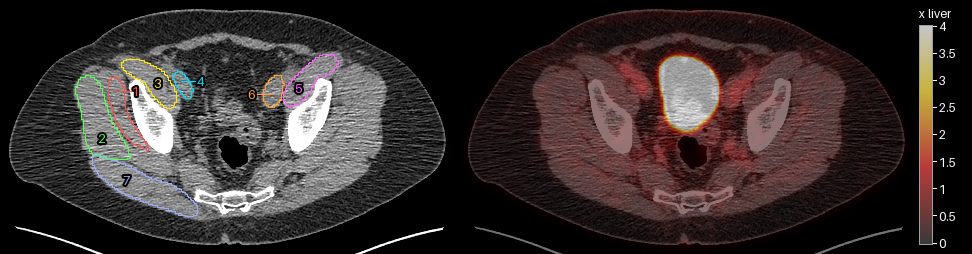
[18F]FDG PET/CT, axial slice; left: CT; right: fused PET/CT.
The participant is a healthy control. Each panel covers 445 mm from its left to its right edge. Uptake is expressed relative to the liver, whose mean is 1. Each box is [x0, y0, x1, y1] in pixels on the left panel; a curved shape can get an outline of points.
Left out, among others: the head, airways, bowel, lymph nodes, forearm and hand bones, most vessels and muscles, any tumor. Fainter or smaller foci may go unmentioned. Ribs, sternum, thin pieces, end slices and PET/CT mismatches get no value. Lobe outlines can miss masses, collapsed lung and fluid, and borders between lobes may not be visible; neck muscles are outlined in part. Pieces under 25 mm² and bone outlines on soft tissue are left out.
The slice passes through the pelvis.
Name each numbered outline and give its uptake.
1: right gluteus minimus, mean uptake 0.4 times the liver's
2: right gluteus medius, mean uptake 0.3 times the liver's
3: right iliopsoas, mean uptake 0.4 times the liver's
4: right external iliac vein, mean uptake 1.0 times the liver's
5: left iliopsoas, mean uptake 0.4 times the liver's
6: left external iliac vein, mean uptake 0.9 times the liver's
7: right gluteus maximus, mean uptake 0.3 times the liver's
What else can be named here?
Left external iliac artery: [282, 66, 296, 84]
Right external iliac artery: [162, 63, 174, 76]
Left gluteus maximus: outline 368,145 371,146 370,159 361,175 288,210 274,211 269,207 275,196 298,180; mean uptake 0.4 times the liver's
Left gluteus medius: [306, 72, 381, 167]; mean uptake 0.3 times the liver's
Left gluteus minimus: [320, 75, 350, 141]; mean uptake 0.4 times the liver's
Left ilium: [288, 79, 331, 151]; mean uptake 0.3 times the liver's
Right ilium: [129, 80, 173, 153]; mean uptake 0.4 times the liver's
Sacrum: [195, 186, 273, 213]; mean uptake 0.4 times the liver's
Further areas of uptake in the abdomen or pelvis: [199, 55, 260, 132]; peak over 4 x liver, where the scale ends.